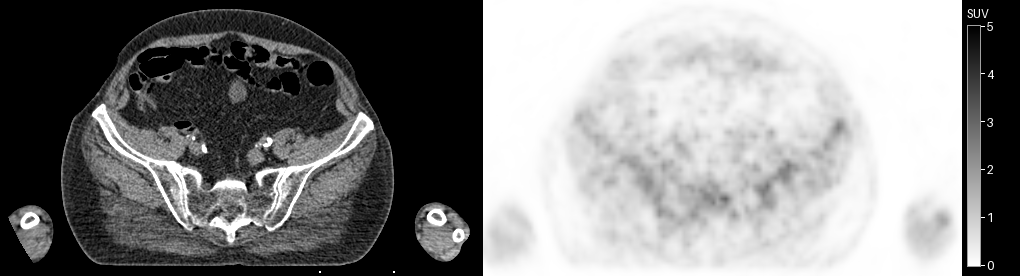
18F-FDG PET/CT, transverse slice; CT on the left, PET in inverted gray scale on the right.
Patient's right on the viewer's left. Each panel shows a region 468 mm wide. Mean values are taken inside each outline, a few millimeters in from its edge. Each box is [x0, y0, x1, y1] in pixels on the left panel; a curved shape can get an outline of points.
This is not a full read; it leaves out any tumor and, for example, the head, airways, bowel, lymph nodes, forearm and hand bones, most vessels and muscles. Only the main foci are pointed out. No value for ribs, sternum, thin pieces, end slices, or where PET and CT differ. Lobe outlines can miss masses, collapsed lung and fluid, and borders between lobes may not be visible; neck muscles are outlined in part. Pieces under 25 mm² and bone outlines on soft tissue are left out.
The slice passes through the pelvis.
Left iliac artery at [259, 138, 270, 146]. Right iliac artery: [185, 135, 194, 143]. Left iliac vein: [248, 150, 264, 161]. The right iliac vein is at [188, 142, 200, 155]. The left deep back muscles are at [239, 229, 260, 245], SUVmean about 0.5. Right deep back muscles, [198, 227, 224, 245], SUVmean about 0.7. Left gluteus maximus [273, 204, 351, 249]: SUVmean about 0.6. Right gluteus maximus, [99, 190, 190, 251], SUVmean about 0.7. Left gluteus medius, outline 367,139 371,139 374,149 360,180 324,205 306,212 299,211 296,206 302,193 322,173 351,158, SUVmean about 1.0. Right gluteus medius, outline 85,139 92,141 105,156 149,182 157,190 160,200 145,205 94,177 84,154, SUVmean about 0.9. The right gluteus minimus is at outline 93,124 98,125 101,134 119,152 143,167 146,174 107,154 94,138 91,129, SUVmean about 0.8. Left iliopsoas, [273, 121, 351, 163], SUVmean about 0.9. Right iliopsoas, [113, 116, 184, 158], SUVmean about 0.8. Left ilium, outline 361,112 371,119 372,129 351,149 313,169 289,215 277,228 268,229 275,212 281,170 315,161 337,149 352,131, SUVmean about 1.6. Right ilium outline 101,104 104,104 118,134 134,149 177,165 186,226 168,208 150,170 110,143 93,115: SUVmean about 1.6. The sacrum is at [178, 167, 281, 243], SUVmean about 1.3.